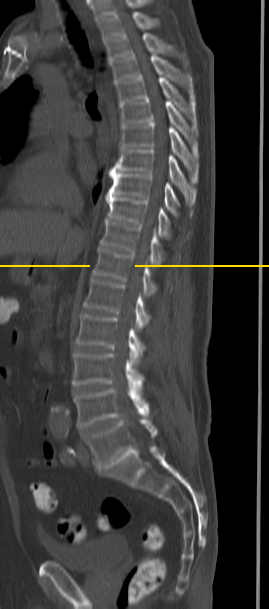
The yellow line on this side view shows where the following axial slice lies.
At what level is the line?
The slice is at T12.
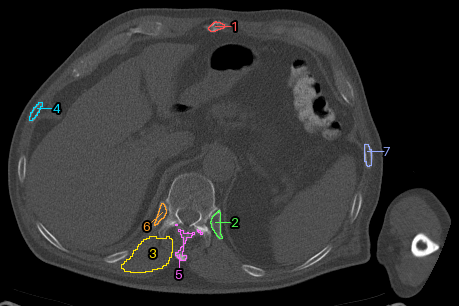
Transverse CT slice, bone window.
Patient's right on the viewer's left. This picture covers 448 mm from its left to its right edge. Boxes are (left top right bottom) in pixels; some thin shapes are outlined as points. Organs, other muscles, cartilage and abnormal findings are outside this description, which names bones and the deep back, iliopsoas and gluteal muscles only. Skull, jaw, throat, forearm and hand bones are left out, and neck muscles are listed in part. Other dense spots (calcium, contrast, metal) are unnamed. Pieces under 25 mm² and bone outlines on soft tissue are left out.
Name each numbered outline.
1: sternum
2: left 12th rib
3: right deep back muscles
4: right 8th rib
5: T11 vertebra
6: right 12th rib
7: left 8th rib
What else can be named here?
T12 vertebra: (158 173 216 245)
Left 7th rib: (343 81 353 100)
Left 9th rib: (352 193 362 220)
Left 10th rib: (295 246 331 269)
Left 11th rib: (243 266 265 275)
Right 9th rib: (18 155 25 180)
Right 10th rib: (36 222 66 251)
Right 11th rib: (104 252 126 262)
Left humerus: (411 232 438 258)
Left deep back muscles: (190 241 239 278)